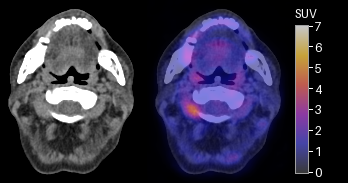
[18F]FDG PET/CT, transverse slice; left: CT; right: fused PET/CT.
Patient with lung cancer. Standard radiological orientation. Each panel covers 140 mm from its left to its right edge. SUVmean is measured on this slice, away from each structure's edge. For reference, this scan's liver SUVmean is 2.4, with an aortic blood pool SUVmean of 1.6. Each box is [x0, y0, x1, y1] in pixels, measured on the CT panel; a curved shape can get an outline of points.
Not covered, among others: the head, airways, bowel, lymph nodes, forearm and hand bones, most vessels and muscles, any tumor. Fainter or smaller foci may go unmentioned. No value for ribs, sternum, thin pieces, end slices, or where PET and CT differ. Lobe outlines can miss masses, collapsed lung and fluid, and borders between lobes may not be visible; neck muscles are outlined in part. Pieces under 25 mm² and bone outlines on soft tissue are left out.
Level of the upper cervical spine.
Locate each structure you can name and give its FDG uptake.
Outlined structures:
Cervical vertebrae (parts of two levels): [52, 86, 95, 107] and [46, 91, 51, 102] and [52, 114, 82, 122]; SUVmean 1.6
There is a focus of increased uptake at the level of the upper neck, right of the midline, next to the spine (peak SUV 4.6 in this picture), at [39, 104, 52, 115].